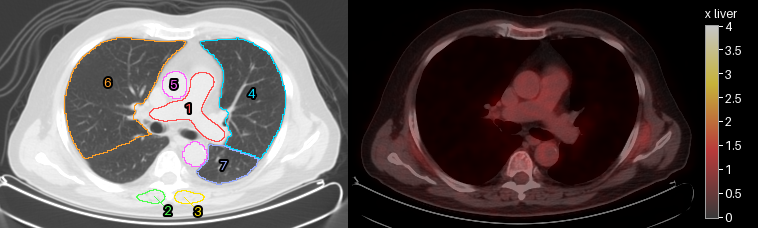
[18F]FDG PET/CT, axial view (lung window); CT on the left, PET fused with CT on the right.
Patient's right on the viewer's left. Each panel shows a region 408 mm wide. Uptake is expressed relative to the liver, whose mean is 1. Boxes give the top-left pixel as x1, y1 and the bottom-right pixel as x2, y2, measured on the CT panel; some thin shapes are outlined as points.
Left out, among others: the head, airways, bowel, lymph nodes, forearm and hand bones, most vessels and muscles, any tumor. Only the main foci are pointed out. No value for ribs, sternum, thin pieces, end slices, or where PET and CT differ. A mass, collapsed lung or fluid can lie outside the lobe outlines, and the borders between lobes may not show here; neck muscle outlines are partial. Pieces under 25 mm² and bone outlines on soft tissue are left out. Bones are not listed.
The slice passes through the chest.
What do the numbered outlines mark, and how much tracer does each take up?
1: pulmonary artery, mean uptake 0.8 times the liver's
2: right deep back muscles, mean uptake 0.4 times the liver's
3: left deep back muscles, mean uptake 0.3 times the liver's
4: left upper lobe, mean uptake 0.2 times the liver's
5: aorta, mean uptake 0.8 times the liver's
6: right upper lobe, mean uptake 0.2 times the liver's
7: left lower lobe, mean uptake 0.2 times the liver's
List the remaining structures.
Right lower lobe: x1=85 y1=135 x2=168 y2=184; mean uptake 0.3 times the liver's